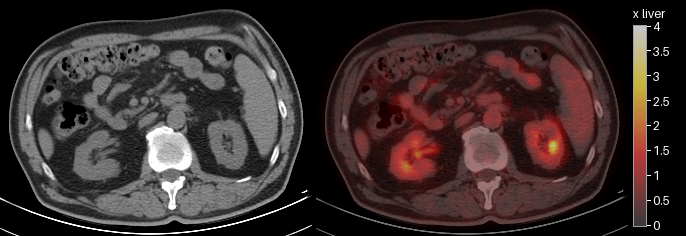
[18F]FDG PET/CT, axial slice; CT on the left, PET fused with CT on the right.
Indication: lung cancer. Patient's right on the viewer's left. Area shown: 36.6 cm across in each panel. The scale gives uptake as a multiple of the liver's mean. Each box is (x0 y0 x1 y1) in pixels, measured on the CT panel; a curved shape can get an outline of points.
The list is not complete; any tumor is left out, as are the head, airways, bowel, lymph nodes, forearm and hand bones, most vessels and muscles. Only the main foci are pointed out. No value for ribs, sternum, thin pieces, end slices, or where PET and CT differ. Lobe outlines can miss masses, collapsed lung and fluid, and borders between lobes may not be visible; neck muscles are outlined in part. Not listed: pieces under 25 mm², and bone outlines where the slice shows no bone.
Abdominal level.
The left kidney is at (207 120 247 168), mean uptake 1.3 times the liver's. Right kidney (74 130 118 179): mean uptake 1.4 times the liver's. Liver, (38 129 54 157), here 0.7 times the whole liver's mean. Pancreas at (122 107 142 115). Spleen, (234 55 276 155), mean uptake 0.7 times the liver's. Aorta (167 108 185 128): mean uptake 0.9 times the liver's. Inferior vena cava at (139 114 155 125). Left deep back muscles (178 182 246 213): mean uptake 0.3 times the liver's. Right deep back muscles (100 189 166 215): mean uptake 0.3 times the liver's. Left psoas: (193 164 198 171). Right psoas at (142 161 150 178). The vertebra is at (149 150 190 171) and (162 181 181 208). The right ribs are at (26 115 30 127) and (42 163 53 178). Left ribs at (279 101 285 116) and (271 147 278 163) and (239 177 250 181).
Increased uptake in or close to the left kidney lies at (232 141 241 153); peak uptake 3.8 times the liver's mean. Increased uptake in or close to the right kidney lies at (88 164 92 169); peak uptake 2.3 times the liver's mean.